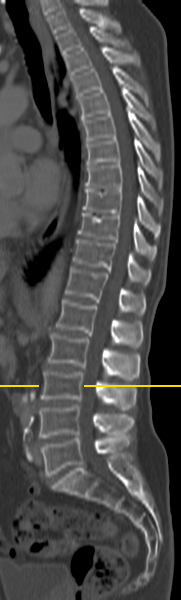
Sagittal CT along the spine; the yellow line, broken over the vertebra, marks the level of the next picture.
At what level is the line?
The line runs through the body of L3.
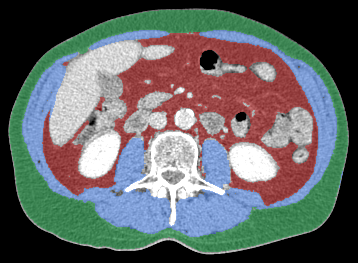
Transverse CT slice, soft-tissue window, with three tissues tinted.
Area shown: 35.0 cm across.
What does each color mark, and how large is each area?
Green: subcutaneous fat, 161 cm²
Blue: skeletal muscle, 141 cm²
Red: visceral fat, 158 cm²